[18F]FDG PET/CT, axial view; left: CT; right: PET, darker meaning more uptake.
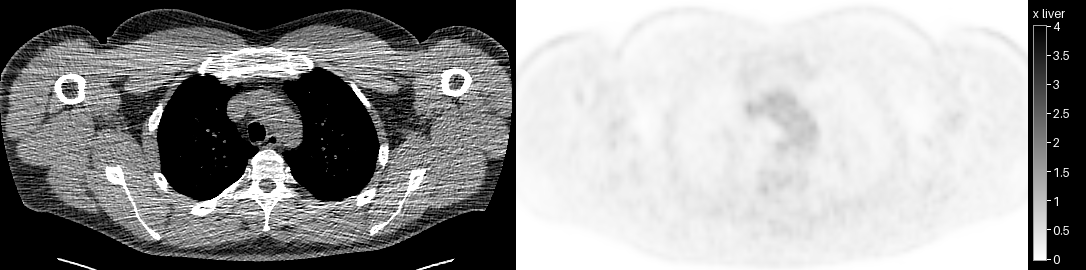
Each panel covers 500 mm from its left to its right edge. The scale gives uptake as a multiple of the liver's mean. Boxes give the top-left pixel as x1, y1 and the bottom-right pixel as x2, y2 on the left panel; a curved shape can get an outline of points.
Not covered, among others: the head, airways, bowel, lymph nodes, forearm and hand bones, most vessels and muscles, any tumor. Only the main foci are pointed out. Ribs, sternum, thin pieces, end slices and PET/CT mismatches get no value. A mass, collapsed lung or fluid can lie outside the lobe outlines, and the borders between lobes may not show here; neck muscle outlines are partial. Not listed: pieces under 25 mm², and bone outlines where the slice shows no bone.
Chest.
The left lower lobe is at x1=293 y1=174 x2=350 y2=200. The left upper lobe is at x1=282 y1=72 x2=377 y2=193, mean uptake 0.2 times the liver's. The right upper lobe is at x1=158 y1=78 x2=258 y2=199, mean uptake 0.2 times the liver's. Aorta at x1=255 y1=95 x2=295 y2=128. Left deep back muscles, x1=272 y1=201 x2=308 y2=231, mean uptake 0.4 times the liver's. Right deep back muscles, x1=224 y1=201 x2=262 y2=231, mean uptake 0.4 times the liver's. The left humerus is at x1=441 y1=68 x2=471 y2=96, mean uptake 0.2 times the liver's. Right humerus, x1=54 y1=73 x2=85 y2=104, mean uptake 0.3 times the liver's. Left scapula at outline 415,169 424,170 419,185 407,195 399,211 380,229 372,233 371,229 375,225 387,221 397,211 407,190 410,174. Right scapula outline 109,166 118,166 121,169 125,185 140,218 158,234 158,238 153,237 139,220 124,189 107,178 105,171: mean uptake 0.3 times the liver's. The sternum is at x1=223 y1=47 x2=293 y2=75. Vertebrae (parts of two levels), x1=254 y1=150 x2=282 y2=161 and outline 254,167 282,167 283,186 296,195 281,197 271,207 268,229 264,229 266,215 263,207 254,198 234,198 235,193 245,192 252,185, mean uptake 0.5 times the liver's. The right ribs are at x1=198 y1=61 x2=207 y2=75 and x1=149 y1=105 x2=162 y2=131 and outline 248,169 248,179 239,183 231,197 224,198 205,214 192,212 195,207 215,198 237,182 and x1=155 y1=173 x2=166 y2=189. The left ribs are at x1=304 y1=58 x2=313 y2=68 and x1=352 y1=84 x2=368 y2=106 and x1=378 y1=147 x2=387 y2=166 and x1=285 y1=169 x2=293 y2=181 and x1=357 y1=190 x2=374 y2=205.